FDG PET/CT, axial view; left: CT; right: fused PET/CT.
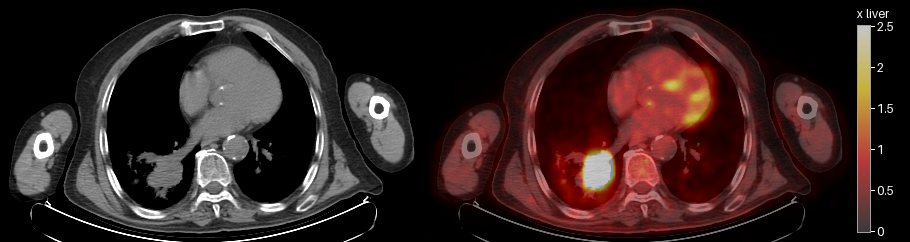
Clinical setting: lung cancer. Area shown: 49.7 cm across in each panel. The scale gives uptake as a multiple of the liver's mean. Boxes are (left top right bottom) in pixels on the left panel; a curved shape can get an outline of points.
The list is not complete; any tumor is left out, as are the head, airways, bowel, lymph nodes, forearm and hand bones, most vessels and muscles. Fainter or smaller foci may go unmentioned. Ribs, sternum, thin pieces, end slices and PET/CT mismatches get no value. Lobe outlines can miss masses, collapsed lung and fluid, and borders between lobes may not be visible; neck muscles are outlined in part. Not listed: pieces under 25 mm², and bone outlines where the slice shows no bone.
Chest.
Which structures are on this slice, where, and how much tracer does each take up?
Left lower lobe, (234 129 310 201), mean uptake 0.3 times the liver's. The right lower lobe is at outline 181,119 187,125 187,135 180,146 174,140 173,144 155,151 142,150 138,154 135,152 135,155 129,148 125,150 124,163 128,171 132,171 127,185 133,188 130,190 131,196 115,173 111,146 140,132 168,128 and (186 146 198 189) and (148 202 170 208) and (145 187 152 199) and (140 180 144 187), mean uptake 0.5 times the liver's. Right middle lobe, (107 33 214 146), mean uptake 0.2 times the liver's. The left upper lobe is at outline 247,32 269,43 301,74 314,110 311,149 262,131 274,123 285,109 286,76 280,66 272,64 253,44, mean uptake 0.3 times the liver's. Myocardium, outline 259,65 275,70 282,86 282,99 269,118 255,122 251,117 264,110 273,98 272,82 265,74 260,75 247,88 236,87 231,82, mean uptake 1.5 times the liver's. Left atrium, (198 103 250 136), mean uptake 0.8 times the liver's. The right atrium is at (177 70 210 114), mean uptake 0.7 times the liver's. Left ventricle (224 75 273 116): mean uptake 0.8 times the liver's. Right ventricle (203 47 260 83): mean uptake 0.7 times the liver's. The aorta is at (222 136 248 159), mean uptake 0.7 times the liver's. The left deep back muscles are at (221 204 250 219), mean uptake 0.4 times the liver's. Right deep back muscles (181 204 212 222): mean uptake 0.5 times the liver's. Left humerus at (370 96 387 118). Right humerus, (34 133 53 158), mean uptake 0.2 times the liver's. The left scapula is at (298 196 314 210). Sternum at (187 20 224 33). The vertebrae (parts of two levels) are at (197 150 229 186) and outline 222,192 229,193 239,206 236,207 227,199 202,200 193,210 191,209 192,204 202,193 217,195 and (213 204 218 215), mean uptake 1.0 times the liver's. Right ribs at (102 80 114 109) and (100 131 107 154) and (107 169 121 196) and (135 207 163 218). The left ribs are at (275 44 290 60) and (311 93 320 116) and (316 135 322 155) and (302 166 316 193) and (259 204 283 210).
A focus of increased uptake lies in the chest, right of the midline, next to the right lower lobe, at (154 149 187 191); peak over 2.5 x liver, where the scale ends.